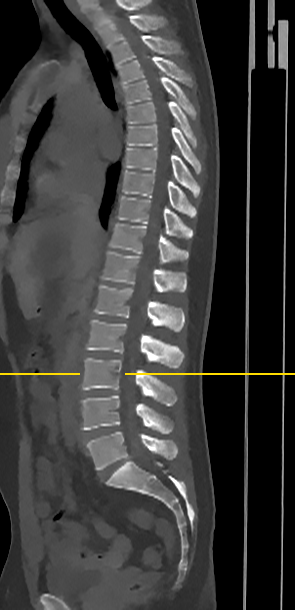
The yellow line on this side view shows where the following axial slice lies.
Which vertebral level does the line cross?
Level: L3.
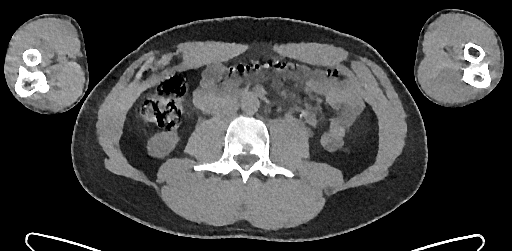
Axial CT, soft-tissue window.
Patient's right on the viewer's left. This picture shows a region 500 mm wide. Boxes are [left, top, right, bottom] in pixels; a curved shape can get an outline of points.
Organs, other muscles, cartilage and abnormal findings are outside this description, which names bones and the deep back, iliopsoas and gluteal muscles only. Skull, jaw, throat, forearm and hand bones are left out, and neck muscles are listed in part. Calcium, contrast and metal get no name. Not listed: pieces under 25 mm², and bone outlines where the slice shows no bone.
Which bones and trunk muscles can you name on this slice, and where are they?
[{"structure": "L3 vertebra", "location": "outline 239,117 263,122 269,137 269,161 292,176 278,172 264,175 256,169 244,184 237,169 226,173 223,170 195,169 222,158 227,128"}, {"structure": "left deep back muscles", "location": "[251, 175, 320, 227]"}, {"structure": "right deep back muscles", "location": "[164, 174, 240, 222]"}, {"structure": "left psoas", "location": "[269, 120, 307, 163]"}, {"structure": "right psoas", "location": "[188, 118, 223, 159]"}]